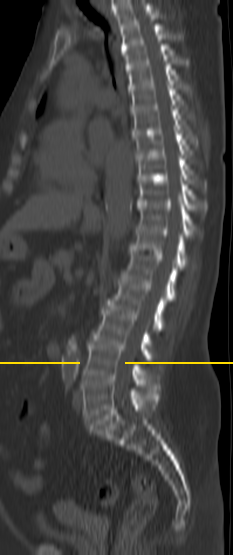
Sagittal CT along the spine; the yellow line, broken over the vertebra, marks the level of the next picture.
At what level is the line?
The line crosses the L4 vertebral body.
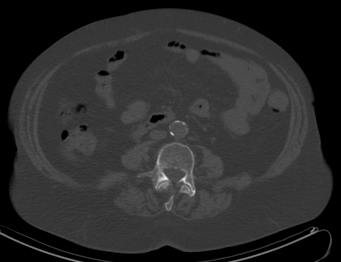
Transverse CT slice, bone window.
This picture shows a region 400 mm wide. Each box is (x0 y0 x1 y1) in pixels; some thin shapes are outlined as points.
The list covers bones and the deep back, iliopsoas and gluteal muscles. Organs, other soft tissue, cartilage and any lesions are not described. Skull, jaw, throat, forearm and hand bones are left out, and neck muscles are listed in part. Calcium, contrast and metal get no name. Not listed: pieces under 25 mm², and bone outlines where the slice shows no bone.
Anatomy:
Part of L3: (165 197 172 210) and (180 185 190 194) and (158 182 168 189)
L4 vertebra: (138 143 195 195)
Left deep back muscles: (177 190 227 219)
Right deep back muscles: (116 183 162 216)
Left psoas: (202 149 222 177)
Right psoas: (123 142 149 169)